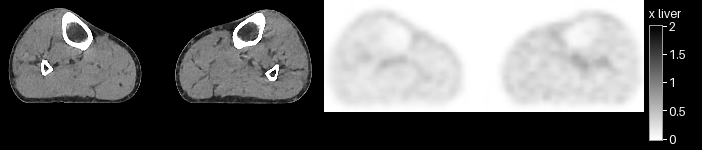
FDG PET/CT, axial slice; CT on the left, PET in inverted gray scale on the right.
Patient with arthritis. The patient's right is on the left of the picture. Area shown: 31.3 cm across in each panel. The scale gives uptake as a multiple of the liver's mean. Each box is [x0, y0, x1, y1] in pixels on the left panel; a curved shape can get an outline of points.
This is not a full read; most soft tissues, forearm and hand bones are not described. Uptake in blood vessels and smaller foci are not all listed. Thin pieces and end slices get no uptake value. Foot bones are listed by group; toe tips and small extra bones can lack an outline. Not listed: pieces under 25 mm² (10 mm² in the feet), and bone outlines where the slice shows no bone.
Lower legs.
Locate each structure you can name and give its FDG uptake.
[{"structure": "left fibula", "location": "[267, 65, 278, 80]"}, {"structure": "right fibula", "location": "[41, 60, 52, 74]"}, {"structure": "left tibia", "location": "[233, 12, 266, 48]", "uptake": "mean uptake 0.2 times the liver's"}, {"structure": "right tibia", "location": "[61, 11, 92, 50]", "uptake": "mean uptake 0.1 times the liver's"}]